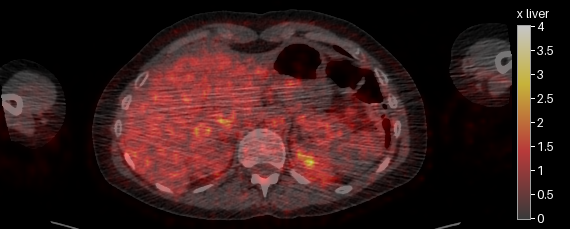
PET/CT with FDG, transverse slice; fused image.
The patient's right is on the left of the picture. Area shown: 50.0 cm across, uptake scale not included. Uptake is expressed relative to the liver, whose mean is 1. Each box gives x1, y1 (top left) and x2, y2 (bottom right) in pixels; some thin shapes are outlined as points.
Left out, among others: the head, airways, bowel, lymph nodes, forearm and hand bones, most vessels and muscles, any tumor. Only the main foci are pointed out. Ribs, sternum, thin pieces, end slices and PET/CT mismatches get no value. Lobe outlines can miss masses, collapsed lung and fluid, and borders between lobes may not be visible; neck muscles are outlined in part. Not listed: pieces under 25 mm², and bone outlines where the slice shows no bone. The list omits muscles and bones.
The slice passes through the abdomen.
| Structure | Location | Uptake |
|---|---|---|
| left adrenal gland | x1=293 y1=128 x2=298 y2=136 | - |
| right adrenal gland | x1=224 y1=134 x2=234 y2=138 | - |
| left kidney | x1=293 y1=143 x2=327 y2=175 | mean uptake 2.0 times the liver's |
| right kidney | x1=189 y1=143 x2=231 y2=176 | mean uptake 1.0 times the liver's |
| liver | x1=124 y1=41 x2=283 y2=189 | here 1.0 times the whole liver's mean |
| pancreas | outline 278,87 286,87 300,102 304,115 312,116 312,121 317,124 314,130 310,130 306,124 302,123 301,117 288,103 281,88 and x1=325 y1=120 x2=347 y2=130 | - |
| spleen | x1=310 y1=130 x2=386 y2=176 | mean uptake 0.7 times the liver's |
| stomach | x1=273 y1=42 x2=334 y2=116 and x1=316 y1=124 x2=326 y2=129 | mean uptake 0.3 times the liver's |
| aorta | x1=264 y1=107 x2=289 y2=130 | mean uptake 1.0 times the liver's |
| inferior vena cava | x1=224 y1=116 x2=246 y2=133 | - |
Increased uptake in or close to the left kidney lies at x1=304 y1=157 x2=314 y2=166; peak uptake 3.2 times the liver's mean.